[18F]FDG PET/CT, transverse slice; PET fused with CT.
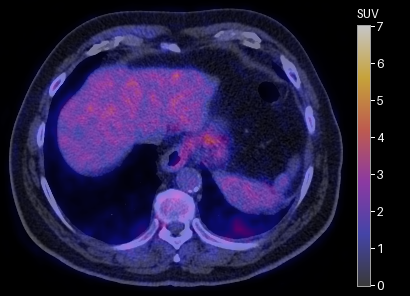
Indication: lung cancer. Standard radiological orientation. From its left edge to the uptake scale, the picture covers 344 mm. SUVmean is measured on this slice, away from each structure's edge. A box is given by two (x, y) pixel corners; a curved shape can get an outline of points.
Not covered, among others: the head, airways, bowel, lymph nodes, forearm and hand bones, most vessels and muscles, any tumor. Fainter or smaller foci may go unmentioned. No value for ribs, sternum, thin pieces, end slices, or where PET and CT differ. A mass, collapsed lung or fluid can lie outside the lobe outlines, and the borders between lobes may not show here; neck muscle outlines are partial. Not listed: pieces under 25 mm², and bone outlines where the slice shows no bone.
Level of the lung bases and upper abdomen.
Liver, (57, 67)-(219, 172), SUVmean about 2.3. Left lower lobe outline (203, 168) (222, 198) (236, 210) (263, 216) (282, 210) (286, 212) (264, 232) (239, 238) (219, 235) (206, 226) (200, 215): SUVmean about 1.3, below the liver. Right lower lobe, (45, 108)-(159, 243), SUVmean about 0.5, well below the liver. The right middle lobe is at outline (100, 53) (98, 66) (85, 76) (78, 89) (61, 106) (51, 107) (57, 91) (80, 63). Left upper lobe at (274, 67)-(284, 76). Spleen (213, 157)-(298, 209): SUVmean about 2.1, similar to the liver. Stomach (193, 117)-(227, 164): SUVmean about 2.5, similar to the liver. The aorta is at (176, 168)-(201, 192), SUVmean about 1.6, below the liver. The inferior vena cava is at (136, 127)-(165, 144), SUVmean about 1.4, below the liver. The left deep back muscles are at (182, 242)-(227, 267), SUVmean about 1.0. Right deep back muscles (123, 242)-(172, 267): SUVmean about 0.9. The vertebrae (parts of three levels) are at outline (168, 190) (180, 191) (192, 198) (193, 212) (191, 217) (188, 215) (189, 206) (181, 198) (167, 196) (156, 205) (158, 196) and (182, 221)-(190, 233) and (160, 228)-(169, 233) and (159, 234)-(190, 247) and (174, 254)-(178, 261). The right ribs are at (49, 74)-(64, 96) and (37, 123)-(44, 147) and (42, 177)-(73, 230) and (117, 220)-(158, 247). Left ribs: (283, 61)-(299, 87) and (305, 108)-(313, 133) and (296, 168)-(312, 207) and outline (196, 218) (209, 233) (225, 242) (253, 246) (231, 249) (205, 242) (192, 226).